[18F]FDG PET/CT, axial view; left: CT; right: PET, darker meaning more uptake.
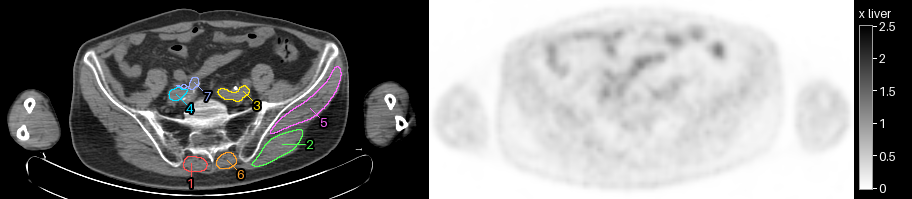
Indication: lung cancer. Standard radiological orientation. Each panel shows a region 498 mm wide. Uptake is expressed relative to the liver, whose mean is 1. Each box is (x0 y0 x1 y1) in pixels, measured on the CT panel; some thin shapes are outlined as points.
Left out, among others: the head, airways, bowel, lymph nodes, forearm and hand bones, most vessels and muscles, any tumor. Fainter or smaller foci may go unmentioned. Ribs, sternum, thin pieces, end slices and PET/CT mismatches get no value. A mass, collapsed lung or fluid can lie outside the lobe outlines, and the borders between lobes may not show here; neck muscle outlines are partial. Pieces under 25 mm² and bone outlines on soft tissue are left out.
Pelvic level.
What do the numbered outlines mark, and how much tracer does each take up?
1: right deep back muscles, mean uptake 0.3 times the liver's
2: left gluteus maximus, mean uptake 0.2 times the liver's
3: left iliac vein
4: right iliac vein
5: left gluteus medius, mean uptake 0.3 times the liver's
6: left deep back muscles, mean uptake 0.3 times the liver's
7: right iliac artery
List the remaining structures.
Left iliac artery: (243 79 250 85)
Right gluteus maximus: (115 138 167 172); mean uptake 0.3 times the liver's
Right gluteus medius: outline 83,75 112,110 145,134 147,142 114,132 97,118 82,91; mean uptake 0.3 times the liver's
Right gluteus minimus: (88 70 99 89)
Left iliopsoas: (250 57 319 100); mean uptake 0.3 times the liver's
Right iliopsoas: (104 69 166 108); mean uptake 0.3 times the liver's
Left ilium: outline 329,43 336,47 337,54 323,77 308,93 279,114 254,155 243,161 239,156 241,145 255,127 262,103 284,101 302,92 317,75; mean uptake 0.4 times the liver's
Right ilium: outline 89,51 93,51 113,95 132,109 151,113 151,120 175,153 172,158 179,162 177,166 167,162 140,124 104,93 92,69 84,61; mean uptake 0.4 times the liver's
Sacrum: (152 104 261 161); mean uptake 0.3 times the liver's
Vertebra: (189 100 221 110)